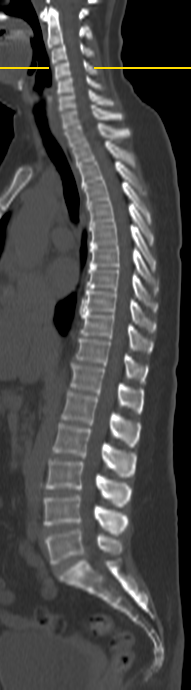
Sagittal CT along the spine; the yellow line, broken over the vertebra, marks the level of the next picture.
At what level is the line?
The slice is at C4.
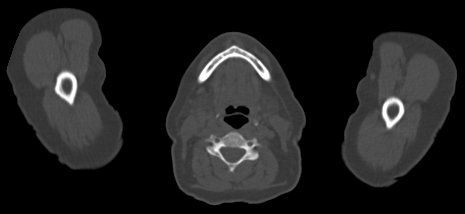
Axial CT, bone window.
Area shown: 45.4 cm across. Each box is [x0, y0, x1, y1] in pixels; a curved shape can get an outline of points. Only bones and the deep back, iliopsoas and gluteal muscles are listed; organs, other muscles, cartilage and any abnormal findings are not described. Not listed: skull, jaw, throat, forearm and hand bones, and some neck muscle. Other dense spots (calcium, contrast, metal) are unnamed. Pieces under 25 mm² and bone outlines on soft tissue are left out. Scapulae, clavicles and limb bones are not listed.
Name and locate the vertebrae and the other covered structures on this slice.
C4 vertebra: [206, 132, 259, 171]